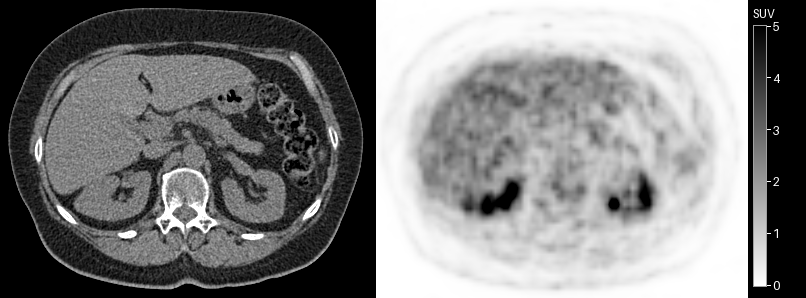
FDG PET/CT, transverse slice; CT on the left, PET in inverted gray scale on the right.
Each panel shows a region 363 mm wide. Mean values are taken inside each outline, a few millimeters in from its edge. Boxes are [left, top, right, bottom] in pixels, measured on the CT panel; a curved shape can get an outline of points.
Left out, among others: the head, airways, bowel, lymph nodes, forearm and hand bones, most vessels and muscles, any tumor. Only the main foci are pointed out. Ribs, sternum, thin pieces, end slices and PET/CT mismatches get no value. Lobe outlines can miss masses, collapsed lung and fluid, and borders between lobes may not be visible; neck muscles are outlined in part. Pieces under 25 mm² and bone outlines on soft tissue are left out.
Abdomen.
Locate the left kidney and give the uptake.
At [222, 169, 284, 222]; SUVmean 3.3.
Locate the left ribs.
At [328, 126, 337, 147] and [304, 199, 320, 218] and [242, 234, 263, 238].
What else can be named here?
Aorta: [182, 143, 204, 165]; SUVmean 1.8
Portal and splenic vein: [144, 122, 170, 136] and [211, 134, 224, 145]; SUVmean 1.8
Vertebra: [154, 168, 218, 233]; SUVmean 2.0
Inferior vena cava: [144, 140, 169, 158]; SUVmean 1.4
Right ribs: [36, 137, 41, 161] and [57, 205, 75, 222] and [118, 231, 135, 238]
Left deep back muscles: [191, 228, 269, 264]; SUVmean 0.9
Stomach: [211, 83, 253, 113]; SUVmean 2.1
Pancreas: outline 194,106 215,112 242,137 260,142 263,145 260,153 236,150 197,122 167,122 168,117 179,109; SUVmean 2.0
Right kidney: [73, 171, 150, 219]; SUVmean 3.5
Right deep back muscles: [102, 231, 180, 262]; SUVmean 0.9
Liver: [45, 54, 255, 193]; SUVmean 2.4
Increased uptake in or close to the left kidney lies at [232, 197, 243, 209] and [262, 179, 274, 209]; highest among them: peak above SUV 5, the top of the scale. Increased uptake in or close to the right kidney lies at [90, 204, 95, 209] and [104, 181, 143, 214]; brightest of these: peak above SUV 5, the top of the scale.